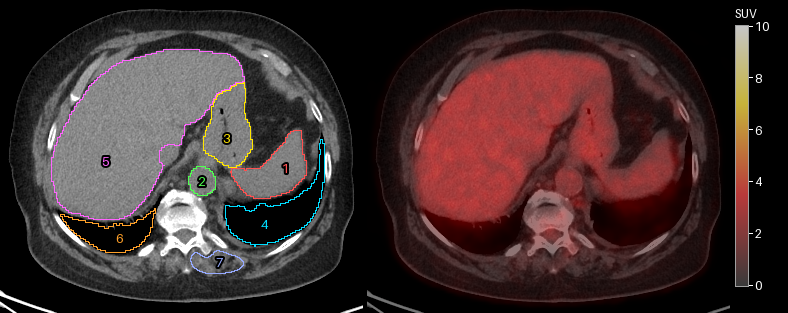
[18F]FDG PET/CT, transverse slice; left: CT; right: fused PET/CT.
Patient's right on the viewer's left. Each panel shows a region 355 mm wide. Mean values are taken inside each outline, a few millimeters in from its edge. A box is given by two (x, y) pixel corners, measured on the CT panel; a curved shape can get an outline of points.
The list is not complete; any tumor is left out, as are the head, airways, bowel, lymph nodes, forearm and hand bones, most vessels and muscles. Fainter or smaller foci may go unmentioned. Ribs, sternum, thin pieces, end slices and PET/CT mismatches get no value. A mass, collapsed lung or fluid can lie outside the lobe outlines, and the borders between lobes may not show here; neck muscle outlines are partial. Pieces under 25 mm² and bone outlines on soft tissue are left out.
Level of the lung bases and upper abdomen.
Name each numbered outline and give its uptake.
1: spleen, SUVmean 2.2, below the liver
2: aorta, SUVmean 2.3, below the liver
3: stomach, SUVmean 2.7, similar to the liver
4: left lower lobe, SUVmean 0.8, well below the liver
5: liver, SUVmean 2.9
6: right lower lobe, SUVmean 0.9, well below the liver
7: left deep back muscles, SUVmean 0.7
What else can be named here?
Inferior vena cava: (160, 145)-(178, 164); SUVmean 2.2, below the liver
Right deep back muscles: (121, 252)-(181, 278); SUVmean 0.8
Vertebrae (parts of two levels): (164, 192)-(190, 202) and (161, 209)-(210, 255); SUVmean 1.7
Right ribs: (48, 125)-(54, 148) and (55, 216)-(84, 246) and (139, 245)-(153, 255)
Left ribs: (311, 102)-(321, 121) and (325, 154)-(330, 181) and (207, 232)-(226, 247) and (268, 236)-(298, 255)